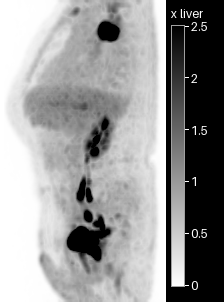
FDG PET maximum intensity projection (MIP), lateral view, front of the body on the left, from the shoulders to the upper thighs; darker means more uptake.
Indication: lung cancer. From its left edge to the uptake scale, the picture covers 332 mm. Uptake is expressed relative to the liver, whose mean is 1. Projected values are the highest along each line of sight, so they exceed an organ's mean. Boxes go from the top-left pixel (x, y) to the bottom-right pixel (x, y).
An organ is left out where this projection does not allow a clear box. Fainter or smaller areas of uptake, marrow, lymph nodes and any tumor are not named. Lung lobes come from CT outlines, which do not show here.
Visible uptake, head to foot:
Liver: (22, 81) to (127, 140); projected value about 1.1 x the liver's mean
Urinary bladder: (59, 226) to (103, 262); peak over 2.5 x liver, where the scale ends
Kidney region: (80, 107) to (118, 167); peak over 2.5 x liver, where the scale ends
An area of increased uptake lies at the level of the chest, covering (95, 14) to (120, 42); peak over 2.5 x liver, where the scale ends. Focal uptake at the level of the lower neck or upper chest, at (107, 1) to (116, 12): peak uptake 1.7 times the liver's mean.
Further areas of uptake project over the abdomen or pelvis at (75, 176) to (85, 202), (89, 226) to (110, 240), (82, 209) to (92, 222), (85, 186) to (92, 202), (97, 214) to (105, 231) and (92, 219) to (99, 227); highest among them: peak over 2.5 x liver, where the scale ends.